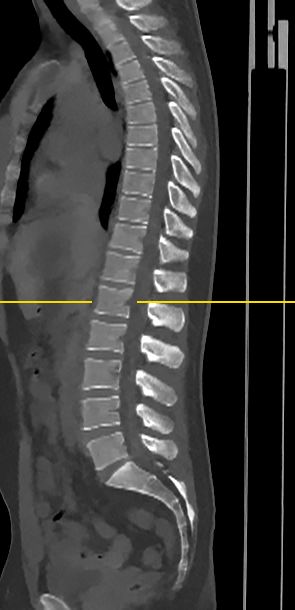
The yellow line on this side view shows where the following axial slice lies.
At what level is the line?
The line runs through the body of L1.
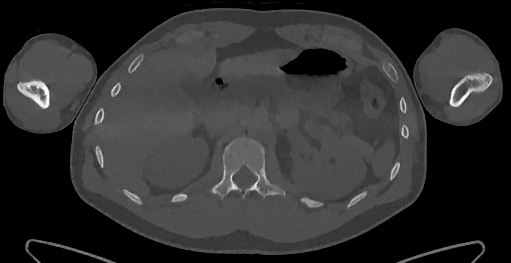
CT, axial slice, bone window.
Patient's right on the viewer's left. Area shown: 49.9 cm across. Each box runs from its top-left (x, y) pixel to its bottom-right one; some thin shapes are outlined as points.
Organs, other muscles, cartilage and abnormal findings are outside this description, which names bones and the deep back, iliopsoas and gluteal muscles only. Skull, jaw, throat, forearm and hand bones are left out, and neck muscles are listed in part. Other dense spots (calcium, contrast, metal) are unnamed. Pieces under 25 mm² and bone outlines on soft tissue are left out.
[{"structure": "L1", "location": "(204, 137) to (286, 201)"}, {"structure": "left rib 7", "location": "(383, 63) to (397, 82)"}, {"structure": "left rib 8", "location": "(400, 97) to (405, 113)"}, {"structure": "left rib 9", "location": "(401, 126) to (408, 137)"}, {"structure": "left rib 10", "location": "(389, 163) to (399, 180)"}, {"structure": "left rib 11", "location": "(346, 192) to (365, 208)"}, {"structure": "left rib 12", "location": "(300, 198) to (322, 206)"}, {"structure": "right rib 7", "location": "(127, 55) to (142, 73)"}, {"structure": "right rib 8", "location": "(111, 83) to (119, 96)"}, {"structure": "right rib 9", "location": "(95, 109) to (103, 123)"}, {"structure": "right rib 10", "location": "(95, 147) to (102, 168)"}, {"structure": "right rib 11", "location": "(124, 190) to (142, 203)"}, {"structure": "right rib 12", "location": "(172, 194) to (188, 202)"}, {"structure": "left humerus", "location": "(450, 71) to (492, 107)"}, {"structure": "right humerus", "location": "(17, 79) to (49, 108)"}, {"structure": "left paraspinal muscles", "location": "(249, 197) to (331, 239)"}, {"structure": "right paraspinal muscles", "location": "(152, 197) to (239, 234)"}, {"structure": "left psoas muscle", "location": "(269, 158) to (277, 176)"}, {"structure": "right psoas muscle", "location": "(211, 158) to (219, 176)"}]